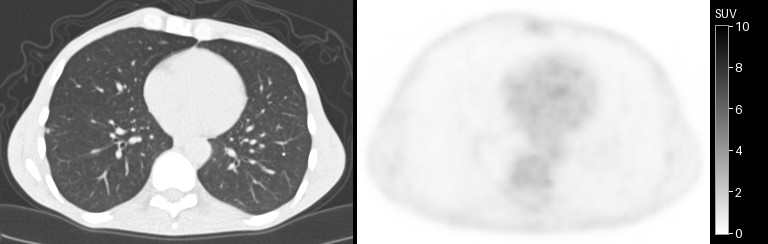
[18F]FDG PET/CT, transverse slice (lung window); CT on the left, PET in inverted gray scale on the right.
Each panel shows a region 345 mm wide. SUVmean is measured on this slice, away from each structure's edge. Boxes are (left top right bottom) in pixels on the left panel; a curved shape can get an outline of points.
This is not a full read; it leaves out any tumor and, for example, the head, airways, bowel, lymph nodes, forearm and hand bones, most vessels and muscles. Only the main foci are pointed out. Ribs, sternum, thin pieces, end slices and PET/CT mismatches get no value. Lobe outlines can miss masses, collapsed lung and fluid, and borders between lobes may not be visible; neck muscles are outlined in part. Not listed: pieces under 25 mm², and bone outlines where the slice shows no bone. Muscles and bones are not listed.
Chest.
Left lower lobe (198 88 310 214): SUVmean 0.5. The right lower lobe is at (44 105 172 212), SUVmean 0.5. Right middle lobe (48 27 195 112): SUVmean 0.3. Left upper lobe, (198 39 303 118), SUVmean 0.3. Myocardium, outline 234,73 243,82 243,107 230,123 219,127 216,124 233,103 233,90 230,87 212,90 193,87 214,76, SUVmean 1.5. The left atrium is at (162 107 217 135), SUVmean 1.9. The right atrium is at (141 67 180 117), SUVmean 1.7. Left ventricle (187 88 232 120): SUVmean 2.0. Right ventricle, (173 50 235 89), SUVmean 1.6. The aorta is at (185 138 210 164), SUVmean 1.8.